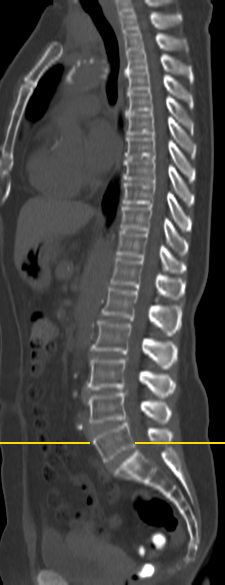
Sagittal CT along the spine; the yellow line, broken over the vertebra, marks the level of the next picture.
The line runs through the body of L5.
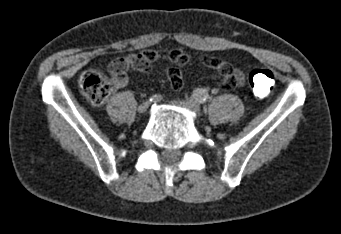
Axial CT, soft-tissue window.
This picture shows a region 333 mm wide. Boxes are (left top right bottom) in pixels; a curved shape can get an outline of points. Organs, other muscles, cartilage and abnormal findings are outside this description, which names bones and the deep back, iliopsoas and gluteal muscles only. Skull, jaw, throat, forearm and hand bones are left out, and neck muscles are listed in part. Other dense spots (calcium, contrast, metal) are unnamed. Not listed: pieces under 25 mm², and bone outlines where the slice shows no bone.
[{"structure": "L5 vertebra", "location": "(142 105 199 147) and (180 159 199 168) and (143 157 158 168) and (167 169 172 184) and (207 140 212 144)"}, {"structure": "left ilium", "location": "outline 291,80 299,80 303,85 303,102 261,140 242,168 238,184 230,187 220,178 227,158 225,148 267,118 279,104"}, {"structure": "right ilium", "location": "outline 50,74 59,75 82,119 112,148 118,174 115,179 103,181 96,160 79,132 43,99 42,83"}, {"structure": "left deep back muscles", "location": "(177 172 222 201)"}, {"structure": "right deep back muscles", "location": "(117 168 164 199)"}, {"structure": "left gluteus medius", "location": "outline 294,111 299,112 299,124 289,144 263,167 252,173 247,171 254,152"}, {"structure": "right gluteus medius", "location": "outline 46,106 55,109 76,132 92,155 93,168 86,167 54,138 46,121"}, {"structure": "left psoas", "location": "(207 94 241 122)"}, {"structure": "left iliacus", "location": "outline 276,99 278,101 275,107 267,116 249,131 237,136 254,115 263,111"}, {"structure": "right psoas", "location": "(107 92 136 122)"}, {"structure": "right iliacus", "location": "(76 102 99 131)"}]